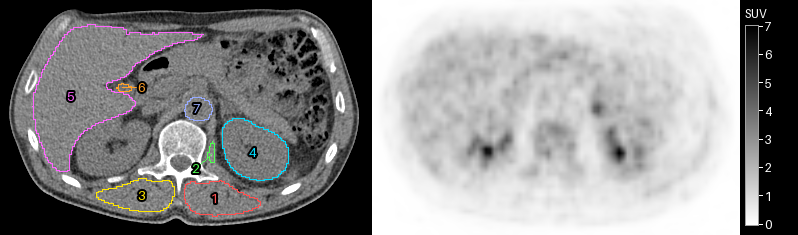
18F-FDG PET/CT, axial view; left: CT; right: PET, darker meaning more uptake.
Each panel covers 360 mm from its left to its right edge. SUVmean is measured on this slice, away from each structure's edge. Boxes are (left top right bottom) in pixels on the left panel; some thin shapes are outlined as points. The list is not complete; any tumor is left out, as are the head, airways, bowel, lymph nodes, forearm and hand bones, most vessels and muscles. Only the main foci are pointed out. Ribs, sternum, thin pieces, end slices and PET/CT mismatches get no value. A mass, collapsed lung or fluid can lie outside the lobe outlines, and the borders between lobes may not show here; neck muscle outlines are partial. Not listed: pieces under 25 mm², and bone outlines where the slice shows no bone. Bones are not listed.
Abdominal level.
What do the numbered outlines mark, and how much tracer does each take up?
1: left deep back muscles, SUVmean 0.6
2: left psoas
3: right deep back muscles, SUVmean 0.6
4: left kidney, SUVmean 2.5, above the liver
5: liver, SUVmean 1.7
6: gallbladder
7: aorta, SUVmean 1.2, below the liver
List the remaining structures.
Left adrenal gland: (221 100 234 117)
Right kidney: (76 118 151 174); SUVmean 2.3, above the liver
Pancreas: outline 210,58 220,61 221,76 239,94 250,103 283,118 292,137 245,113 203,74 190,74 172,88 162,83 175,67; SUVmean 1.9, similar to the liver
Spleen: (287 172 294 179)
Stomach: (165 35 238 66); SUVmean 2.3, above the liver
Inferior vena cava: (142 100 168 114); SUVmean 1.3, below the liver
Right psoas: (150 147 155 157)
On PET there is increased uptake at (237 131 240 141) and (240 142 253 161), in or next to the left kidney (brightest of these: peak above SUV 7, the top of the scale). On PET there is increased uptake at (108 145 121 159) and (129 136 137 148), in or next to the right kidney (highest among them: peak SUV 6.7 in this picture).
A focus of increased uptake lies over the left adrenal gland, at (222 105 228 112); peak SUV 4.7 in this picture.